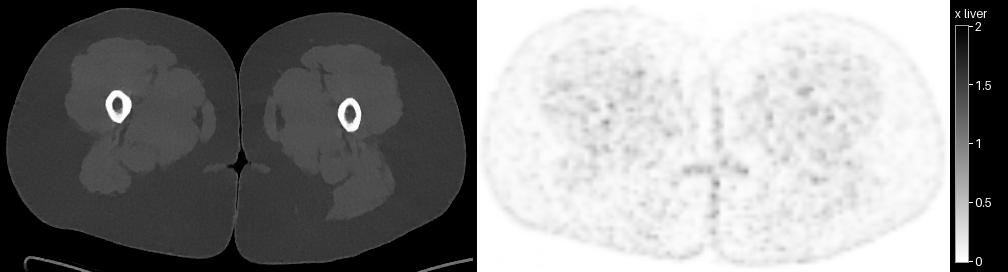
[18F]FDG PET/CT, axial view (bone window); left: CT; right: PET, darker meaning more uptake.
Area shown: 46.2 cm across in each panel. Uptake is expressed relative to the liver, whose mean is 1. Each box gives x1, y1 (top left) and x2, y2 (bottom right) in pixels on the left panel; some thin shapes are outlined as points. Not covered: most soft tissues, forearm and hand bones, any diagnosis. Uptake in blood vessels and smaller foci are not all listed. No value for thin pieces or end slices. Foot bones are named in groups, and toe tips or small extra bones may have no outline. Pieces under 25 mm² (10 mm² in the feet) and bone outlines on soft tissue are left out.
Thighs.
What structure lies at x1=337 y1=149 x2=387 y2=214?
Left gluteus maximus.
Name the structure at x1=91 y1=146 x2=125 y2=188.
Right gluteus maximus.
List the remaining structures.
Left femur: x1=338 y1=96 x2=362 y2=132
Right femur: x1=105 y1=88 x2=131 y2=122